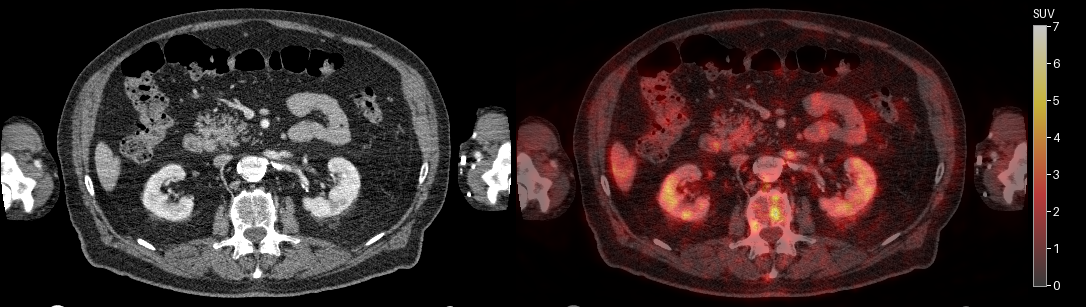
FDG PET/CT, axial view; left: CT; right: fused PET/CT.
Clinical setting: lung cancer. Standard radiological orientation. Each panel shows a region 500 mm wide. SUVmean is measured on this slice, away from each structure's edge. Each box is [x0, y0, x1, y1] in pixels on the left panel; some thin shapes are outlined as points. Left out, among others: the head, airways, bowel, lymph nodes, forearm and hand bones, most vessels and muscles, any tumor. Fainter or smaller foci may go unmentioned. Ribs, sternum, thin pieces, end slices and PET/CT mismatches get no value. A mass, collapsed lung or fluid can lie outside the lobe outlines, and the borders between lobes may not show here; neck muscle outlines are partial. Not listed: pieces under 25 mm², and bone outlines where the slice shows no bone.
Abdomen.
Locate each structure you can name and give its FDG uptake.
On this slice:
Left kidney: [303, 158, 360, 217]; SUVmean about 3.0
Right kidney: [143, 164, 193, 220]; SUVmean about 3.0
Liver: [95, 141, 120, 191]; SUVmean about 2.4
Pancreas: [206, 115, 247, 145]; SUVmean about 1.9
Aorta: [237, 157, 265, 180]; SUVmean about 1.7
Inferior vena cava: [214, 154, 231, 166]
Left deep back muscles: [266, 244, 340, 277]; SUVmean about 0.9
Right deep back muscles: [171, 251, 250, 279]; SUVmean about 0.9
Left psoas: [283, 200, 296, 229]
Right psoas: [214, 207, 228, 234]
Left humerus: [483, 143, 510, 203]; SUVmean about 0.8
Right humerus: [2, 153, 34, 211]; SUVmean about 0.7
Vertebrae (parts of two levels): outline 243,190 270,194 274,207 274,231 299,240 296,243 280,240 277,243 279,254 272,253 272,247 263,240 261,242 268,230 258,225 243,229 242,236 250,243 242,247 236,259 233,245 215,248 215,243 228,240 235,234 232,204 and [261, 244, 270, 253] and [243, 246, 251, 253] and [254, 267, 260, 277]; SUVmean about 2.8
Right ribs: [86, 175, 93, 194] and [138, 240, 154, 250]
Left ribs: [420, 163, 427, 182] and [366, 234, 384, 243]